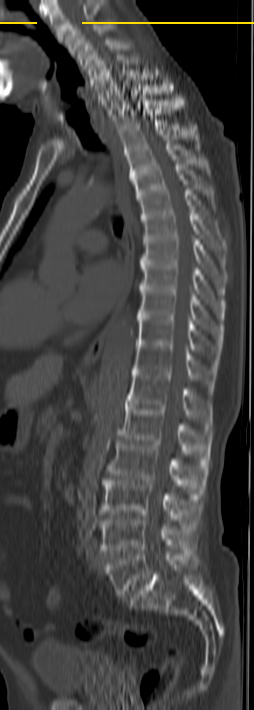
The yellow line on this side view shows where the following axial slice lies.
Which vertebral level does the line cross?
The line runs through the body of C2.
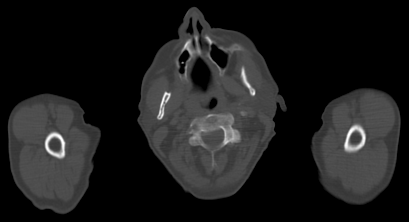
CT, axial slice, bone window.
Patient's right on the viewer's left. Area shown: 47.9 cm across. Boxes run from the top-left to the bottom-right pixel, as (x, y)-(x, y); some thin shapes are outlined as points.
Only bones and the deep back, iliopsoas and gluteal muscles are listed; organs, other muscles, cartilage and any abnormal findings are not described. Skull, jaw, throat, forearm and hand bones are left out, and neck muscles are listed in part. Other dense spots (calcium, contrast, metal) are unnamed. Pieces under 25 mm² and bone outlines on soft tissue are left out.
The C2 vertebra is at (188, 115)-(239, 147). The part of C3 is at (211, 151)-(215, 167). Left humerus: (344, 124)-(365, 153). The right humerus is at (45, 131)-(65, 159).